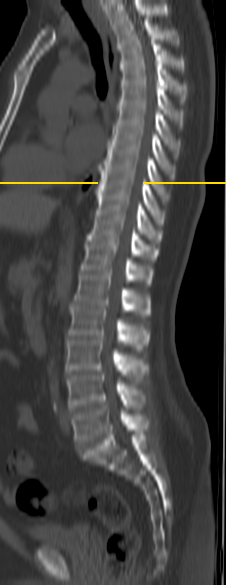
Sagittal CT along the spine; the yellow line, broken over the vertebra, marks the level of the next picture.
The line crosses the T9 vertebral body.
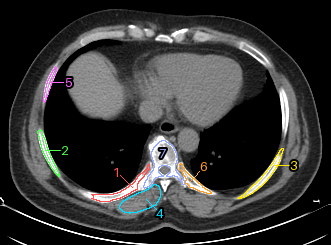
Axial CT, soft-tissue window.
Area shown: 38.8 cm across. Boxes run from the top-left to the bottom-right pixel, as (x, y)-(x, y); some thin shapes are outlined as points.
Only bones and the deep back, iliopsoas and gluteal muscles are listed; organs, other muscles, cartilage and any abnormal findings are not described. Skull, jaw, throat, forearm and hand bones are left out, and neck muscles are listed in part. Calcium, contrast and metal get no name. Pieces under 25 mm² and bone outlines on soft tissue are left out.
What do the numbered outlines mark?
1: right rib 9
2: right rib 8
3: left rib 8
4: right paraspinal muscles
5: right rib 7
6: left rib 9
7: T9
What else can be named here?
Part of T8: (161, 180)-(169, 189)
Left rib 6: outline (243, 43) (259, 52) (269, 63) (265, 65) (247, 51) (243, 50) (241, 48)
Left rib 7: (280, 90)-(288, 133)
Sternum: (157, 35)-(171, 41)
Left paraspinal muscles: (168, 183)-(209, 211)